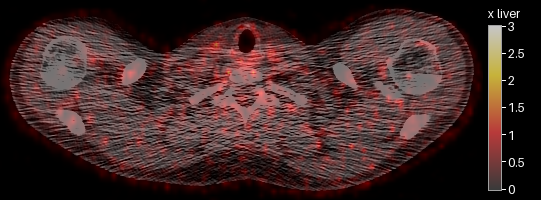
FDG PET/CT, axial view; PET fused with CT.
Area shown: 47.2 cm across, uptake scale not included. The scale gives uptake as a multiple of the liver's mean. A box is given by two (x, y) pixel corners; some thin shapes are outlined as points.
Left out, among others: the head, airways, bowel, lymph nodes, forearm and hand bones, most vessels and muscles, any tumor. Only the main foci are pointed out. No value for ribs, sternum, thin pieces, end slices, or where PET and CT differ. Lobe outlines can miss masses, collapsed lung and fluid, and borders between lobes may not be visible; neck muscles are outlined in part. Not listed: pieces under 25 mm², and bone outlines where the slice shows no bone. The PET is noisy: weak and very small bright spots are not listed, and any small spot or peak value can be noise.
Level of the thoracic inlet.
Outlined structures:
Left deep back muscles: (252, 110)-(280, 145); mean uptake 0.3 times the liver's
Right deep back muscles: (209, 109)-(239, 142); mean uptake 0.3 times the liver's
Left clavicle: (333, 62)-(357, 88); mean uptake 0.2 times the liver's
Right clavicle: (120, 58)-(146, 84); mean uptake 0.5 times the liver's
Left humerus: (386, 38)-(441, 94); mean uptake 0.1 times the liver's
Right humerus: (40, 36)-(88, 90); mean uptake 0.1 times the liver's
Left scapula: (363, 78)-(404, 101) and (400, 112)-(430, 138) and (369, 58)-(375, 71); mean uptake 0.3 times the liver's
Right scapula: (55, 109)-(84, 134) and (82, 82)-(109, 93); mean uptake 0.3 times the liver's
Vertebrae (parts of two levels): (229, 66)-(262, 85) and outline (231, 84) (240, 84) (231, 96) (241, 107) (251, 106) (257, 100) (260, 94) (254, 89) (258, 84) (267, 95) (276, 97) (280, 105) (260, 103) (243, 119) (234, 106) (209, 102) (230, 89); mean uptake 0.5 times the liver's
Right rib: (191, 82)-(225, 103)
Left rib: outline (268, 82) (302, 95) (305, 102) (296, 103) (287, 96) (271, 90) (267, 87)